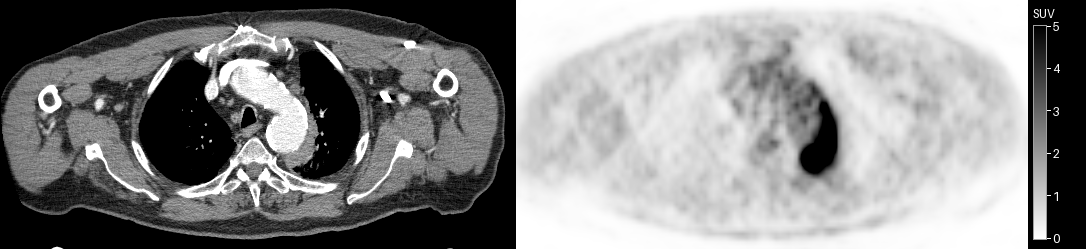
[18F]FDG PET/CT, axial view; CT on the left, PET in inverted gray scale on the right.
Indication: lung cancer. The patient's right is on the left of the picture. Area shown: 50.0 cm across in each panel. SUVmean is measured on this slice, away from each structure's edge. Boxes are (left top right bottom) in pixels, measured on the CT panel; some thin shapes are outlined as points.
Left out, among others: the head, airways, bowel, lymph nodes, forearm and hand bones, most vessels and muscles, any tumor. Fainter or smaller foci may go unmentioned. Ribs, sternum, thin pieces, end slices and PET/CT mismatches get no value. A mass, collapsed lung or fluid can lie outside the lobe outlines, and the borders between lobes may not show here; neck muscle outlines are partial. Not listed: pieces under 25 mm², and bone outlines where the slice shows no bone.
The slice passes through the chest.
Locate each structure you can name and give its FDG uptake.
The upper lobe of the left lung is at (300 54 359 179), mean SUV 0.6. The upper lobe of the right lung is at (140 63 234 183), mean SUV 0.6. The aorta is at (232 66 307 154), mean SUV 2.5. Left paraspinal muscles (261 187 294 210): mean SUV 1.0. Right paraspinal muscles (215 187 251 210): mean SUV 0.9. Left humerus (433 69 457 96): mean SUV 0.7. Right humerus (38 85 60 112): mean SUV 0.9. The left scapula is at outline 401,140 411,145 409,157 398,158 388,174 370,192 349,202 348,198 351,195 369,191 384,176. Right scapula at outline 93,143 98,145 114,175 130,186 144,189 157,198 153,199 143,191 128,188 108,171 102,160 90,159 86,154 86,146. The sternum is at (217 25 276 52). Vertebrae (parts of two levels), (235 138 271 163) and (237 169 248 179) and (258 169 287 193) and (221 181 237 193) and (248 183 259 203), mean SUV 2.1. The right ribs are at (194 50 202 62) and (147 61 170 94) and (134 143 154 176) and outline 233,159 237,165 217,193 199,196 180,193 215,179 228,169. The left ribs are at (317 43 342 73) and (354 134 367 165) and outline 273,158 283,171 302,180 331,184 333,188 320,193 291,188 270,169 269,163.
Increased uptake in the chest, left of the midline, next to the aorta and the upper lobe of the left lung covers (285 101 320 173) (peak above the display maximum of SUV 5).